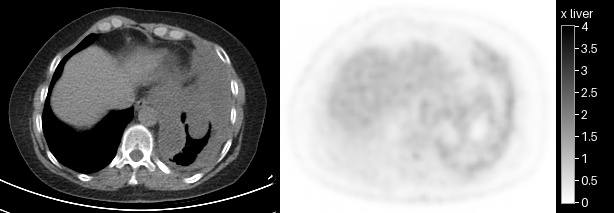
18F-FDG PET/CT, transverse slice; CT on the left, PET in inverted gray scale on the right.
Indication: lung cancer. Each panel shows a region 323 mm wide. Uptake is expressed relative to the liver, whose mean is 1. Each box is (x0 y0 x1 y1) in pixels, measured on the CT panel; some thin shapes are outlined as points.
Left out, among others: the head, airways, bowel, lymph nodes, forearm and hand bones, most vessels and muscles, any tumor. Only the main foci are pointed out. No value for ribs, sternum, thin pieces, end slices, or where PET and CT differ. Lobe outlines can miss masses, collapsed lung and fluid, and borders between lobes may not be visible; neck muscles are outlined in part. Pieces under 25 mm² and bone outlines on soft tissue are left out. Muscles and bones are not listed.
Level of the lung bases and upper abdomen.
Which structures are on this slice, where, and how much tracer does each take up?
Liver, (50 46 150 126), here 0.9 times the whole liver's mean. The left lower lobe is at (173 129 209 165). Right lower lobe (42 99 132 172) and (50 61 63 87): mean uptake 0.5 times the liver's. Right middle lobe: (61 35 94 60). Right ventricle at (149 53 163 65). The aorta is at (138 106 158 126), mean uptake 0.8 times the liver's. Inferior vena cava (110 92 133 109): mean uptake 0.8 times the liver's.